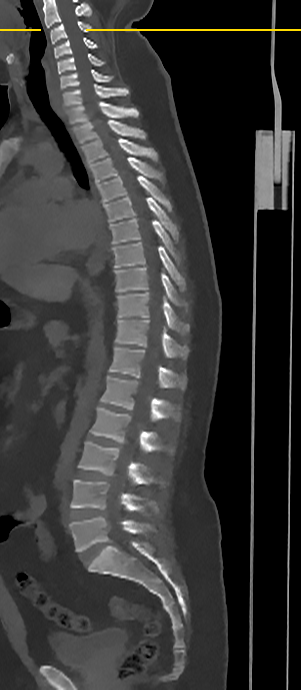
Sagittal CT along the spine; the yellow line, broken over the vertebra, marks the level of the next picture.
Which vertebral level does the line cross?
The slice is at C3.
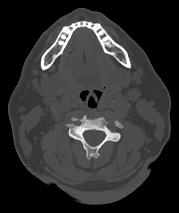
Transverse CT slice, bone window.
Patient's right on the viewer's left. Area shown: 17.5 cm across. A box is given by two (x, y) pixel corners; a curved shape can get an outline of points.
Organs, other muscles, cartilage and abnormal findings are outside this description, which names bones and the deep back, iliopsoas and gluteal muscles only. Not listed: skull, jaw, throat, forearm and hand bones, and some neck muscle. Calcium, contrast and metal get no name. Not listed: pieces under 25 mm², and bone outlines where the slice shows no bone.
C3 vertebra: (66, 115)-(106, 159) and (100, 135)-(120, 146).